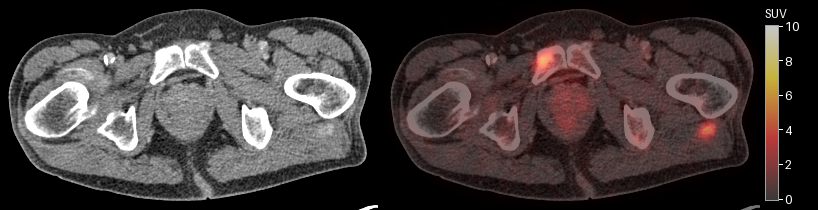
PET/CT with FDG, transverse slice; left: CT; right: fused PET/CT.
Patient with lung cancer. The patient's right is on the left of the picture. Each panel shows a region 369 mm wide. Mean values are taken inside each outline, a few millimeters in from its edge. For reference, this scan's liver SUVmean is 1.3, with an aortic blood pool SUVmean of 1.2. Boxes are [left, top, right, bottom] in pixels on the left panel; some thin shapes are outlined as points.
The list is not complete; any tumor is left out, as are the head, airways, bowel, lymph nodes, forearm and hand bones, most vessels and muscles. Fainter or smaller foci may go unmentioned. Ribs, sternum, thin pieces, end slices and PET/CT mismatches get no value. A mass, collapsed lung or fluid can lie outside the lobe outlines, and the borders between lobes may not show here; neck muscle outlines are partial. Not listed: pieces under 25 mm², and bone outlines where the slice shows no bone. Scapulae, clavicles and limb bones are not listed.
Pelvis.
| Structure | Location | Uptake |
|---|---|---|
| right iliac or femoral artery | [103, 54, 113, 62] | - |
| left gluteus maximus | [209, 123, 345, 179] | SUVmean 0.6 away from the focus |
| right gluteus maximus | [37, 142, 178, 182] | SUVmean 0.5 |
| left iliopsoas | [274, 49, 301, 70] | SUVmean 0.7 |
| right iliopsoas | [74, 59, 101, 76] | SUVmean 0.7 |
| left hip bone | [241, 105, 272, 149] and [186, 42, 217, 78] | SUVmean 1.3 |
| right hip bone | [98, 107, 137, 150] and [151, 45, 183, 84] | SUVmean 1.0 outside the focus |
A focus of increased uptake lies in the right hip bone, at [155, 54, 168, 67]; peak SUV 5.5 in this picture. There is a focus of increased uptake in the left gluteus maximus (peak SUV 5.3 in this picture), at [321, 126, 329, 133].